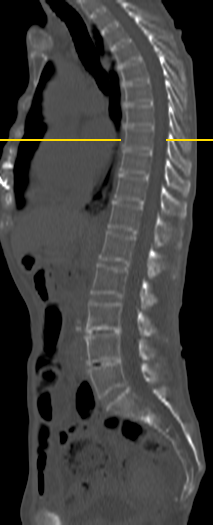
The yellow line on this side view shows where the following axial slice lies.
The line runs through the body of T9.
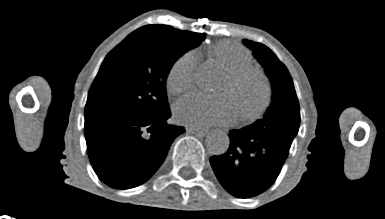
Transverse CT slice, soft-tissue window.
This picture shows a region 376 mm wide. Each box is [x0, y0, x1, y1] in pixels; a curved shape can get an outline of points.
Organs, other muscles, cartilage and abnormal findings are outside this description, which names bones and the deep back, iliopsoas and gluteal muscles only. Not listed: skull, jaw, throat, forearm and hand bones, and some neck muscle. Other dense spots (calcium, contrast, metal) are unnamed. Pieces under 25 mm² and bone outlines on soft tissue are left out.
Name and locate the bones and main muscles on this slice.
| Structure | Location |
|---|---|
| part of T8 | [181, 188, 188, 199] |
| T9 | [154, 137, 216, 196] |
| left rib 3 | [263, 39, 280, 57] |
| left rib 4 | [295, 82, 300, 98] |
| left rib 5 | [301, 109, 305, 119] |
| left rib 6 | [298, 125, 305, 136] |
| left rib 7 | [289, 140, 296, 155] |
| left rib 8 | [272, 165, 285, 190] |
| left rib 9 | [232, 199, 256, 205] |
| right rib 3 | [143, 19, 152, 24] |
| right rib 4 | [93, 62, 100, 76] |
| right rib 5 | [81, 94, 86, 105] |
| right rib 6 | [78, 116, 83, 130] |
| right rib 7 | [81, 137, 85, 155] |
| right rib 8 | [87, 166, 102, 187] |
| right rib 9 | [120, 185, 145, 195] |
| sternum | [191, 20, 215, 34] |
| left humerus | [349, 121, 369, 146] |
| right humerus | [16, 86, 38, 113] |
| left paraspinal muscles | [190, 190, 223, 207] |
| right paraspinal muscles | [146, 186, 180, 202] |